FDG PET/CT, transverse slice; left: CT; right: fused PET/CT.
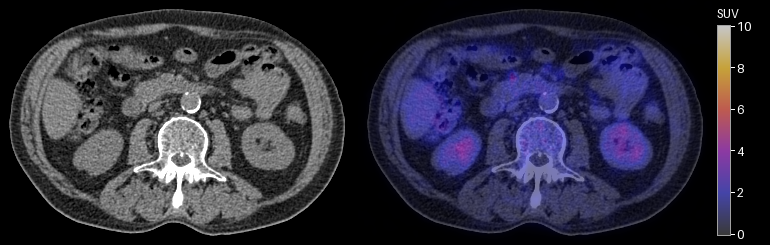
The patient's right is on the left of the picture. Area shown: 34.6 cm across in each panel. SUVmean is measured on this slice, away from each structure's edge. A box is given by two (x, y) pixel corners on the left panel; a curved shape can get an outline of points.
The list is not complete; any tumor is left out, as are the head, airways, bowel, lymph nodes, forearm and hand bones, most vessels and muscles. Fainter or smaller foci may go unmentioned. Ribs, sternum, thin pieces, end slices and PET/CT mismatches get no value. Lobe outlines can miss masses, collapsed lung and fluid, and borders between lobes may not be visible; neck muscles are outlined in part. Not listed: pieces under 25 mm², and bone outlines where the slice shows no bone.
Abdominal level.
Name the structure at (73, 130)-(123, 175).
Right kidney, SUVmean 2.5.
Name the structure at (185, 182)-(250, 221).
Left deep back muscles, SUVmean 0.8.
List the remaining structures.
Pancreas: (135, 79)-(164, 98); SUVmean 1.8
Left psoas: (210, 120)-(230, 167); SUVmean 0.9
Inferior vena cava: (148, 100)-(161, 110)
Right psoas: (128, 120)-(149, 161); SUVmean 1.0
Aorta: (181, 93)-(200, 112); SUVmean 1.8
Right deep back muscles: (104, 176)-(170, 218); SUVmean 0.8
Liver: (42, 79)-(80, 138); SUVmean 2.0
Vertebrae (parts of two levels): outline (173, 117) (187, 117) (203, 128) (206, 133) (204, 163) (224, 177) (224, 180) (218, 180) (207, 175) (204, 180) (196, 180) (192, 170) (185, 170) (180, 182) (181, 203) (177, 207) (173, 206) (173, 196) (178, 189) (175, 169) (168, 169) (163, 176) (155, 175) (154, 170) (135, 172) (136, 167) (158, 159) (159, 131) and (167, 171)-(174, 181) and (185, 171)-(192, 181); SUVmean 2.0
Left kidney: (242, 122)-(294, 169); SUVmean 2.5